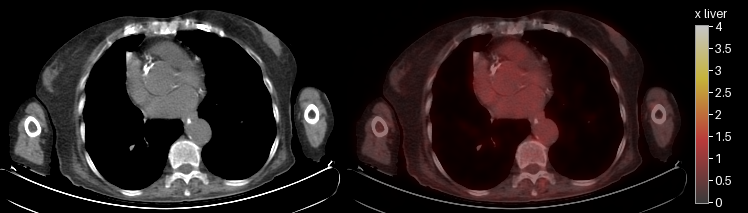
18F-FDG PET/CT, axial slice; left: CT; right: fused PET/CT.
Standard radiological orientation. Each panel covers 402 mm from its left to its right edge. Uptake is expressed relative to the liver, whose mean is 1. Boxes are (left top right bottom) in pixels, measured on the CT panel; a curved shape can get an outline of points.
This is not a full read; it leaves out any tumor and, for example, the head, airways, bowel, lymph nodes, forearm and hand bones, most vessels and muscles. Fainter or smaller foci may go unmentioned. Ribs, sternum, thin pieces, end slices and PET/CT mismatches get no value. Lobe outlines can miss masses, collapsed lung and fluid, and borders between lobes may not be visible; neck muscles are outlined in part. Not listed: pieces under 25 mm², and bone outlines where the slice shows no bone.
Thoracic level.
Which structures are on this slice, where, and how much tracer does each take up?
Left lower lobe, (199 50 274 179), mean uptake 0.1 times the liver's. The right lower lobe is at (84 105 182 189), mean uptake 0.2 times the liver's. Right middle lobe, (84 35 143 112), mean uptake 0.1 times the liver's. Left upper lobe, (178 31 242 88), mean uptake 0.1 times the liver's. Right upper lobe at (97 41 118 63). Myocardium at (174 58 204 88). Left atrium (146 84 196 117): mean uptake 0.7 times the liver's. The right atrium is at (125 58 148 103), mean uptake 0.7 times the liver's. Left ventricle: (172 71 182 85). Right ventricle, (150 41 186 64), mean uptake 0.7 times the liver's. Aorta, (184 118 211 145) and (146 66 170 90), mean uptake 0.7 times the liver's. Left deep back muscles: (190 180 220 194). Right deep back muscles at (152 181 183 195). Left humerus (305 104 318 123): mean uptake 0.3 times the liver's. Right humerus (24 117 40 136): mean uptake 0.5 times the liver's. The sternum is at (158 23 163 33). Vertebra: (169 141 199 168) and (165 171 207 186). The right ribs are at (81 73 87 86) and (79 96 84 111) and (81 123 84 140) and (86 153 100 177) and (121 190 141 195). Left ribs: (264 78 271 92) and (273 105 278 121) and (268 138 278 160) and (225 180 247 185).